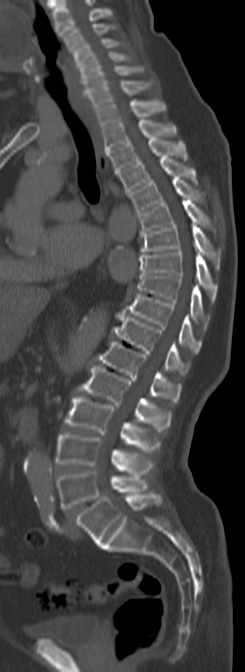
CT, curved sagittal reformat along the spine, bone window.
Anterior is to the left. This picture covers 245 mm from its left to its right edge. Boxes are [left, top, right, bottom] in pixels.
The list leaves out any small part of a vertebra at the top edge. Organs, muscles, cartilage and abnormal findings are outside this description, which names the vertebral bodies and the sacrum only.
The vertebral bodies shown are:
- C2: [54, 0, 73, 35] (only partly shown)
- C3: [65, 32, 83, 48]
- C4: [74, 45, 90, 62]
- C5: [81, 59, 98, 74]
- C6: [85, 73, 105, 89]
- C7: [89, 88, 109, 104]
- T1: [98, 105, 119, 123]
- T2: [103, 126, 126, 146]
- T3: [109, 146, 136, 169]
- T4: [120, 165, 147, 189]
- T5: [132, 184, 161, 208]
- T6: [140, 206, 172, 229]
- T7: [145, 231, 179, 251]
- T8: [141, 253, 182, 275]
- T9: [140, 276, 179, 299]
- T10: [131, 297, 172, 326]
- T11: [118, 318, 159, 351]
- T12: [102, 344, 144, 376]
- L1: [86, 369, 128, 402]
- L2: [67, 398, 111, 430]
- L3: [57, 435, 100, 464]
- L4: [58, 471, 98, 506]
- L5: [78, 499, 116, 539]
- Sacrum and coccyx: [99, 516, 203, 662]